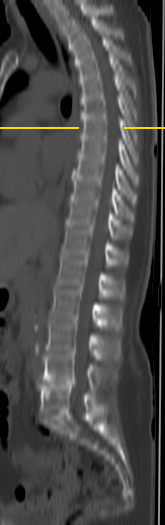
Sagittal CT along the spine; the yellow line, broken over the vertebra, marks the level of the next picture.
The slice is at T7.
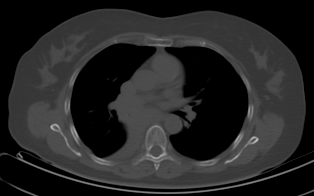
Transverse CT slice, bone window.
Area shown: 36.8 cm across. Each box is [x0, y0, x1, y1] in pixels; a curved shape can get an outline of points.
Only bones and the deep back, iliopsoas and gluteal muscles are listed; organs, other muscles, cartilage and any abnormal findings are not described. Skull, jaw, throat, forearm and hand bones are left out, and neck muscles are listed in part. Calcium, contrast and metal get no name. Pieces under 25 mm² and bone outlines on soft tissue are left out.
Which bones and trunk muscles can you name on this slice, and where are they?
| Structure | Location |
|---|---|
| part of T6 | [154, 163, 158, 169] |
| T7 vertebra | outline 155,125 165,135 165,151 177,157 179,163 166,158 158,162 149,159 136,164 132,162 147,152 154,157 163,152 157,144 148,150 145,146 147,131 |
| left 3rd rib | [203, 43, 216, 49] |
| left 4th rib | [242, 76, 250, 90] |
| left 5th rib | [247, 105, 252, 120] |
| left 6th rib | [232, 133, 242, 149] |
| left 7th rib | [196, 159, 217, 165] |
| right 4th rib | [69, 70, 77, 87] |
| right 5th rib | [65, 100, 68, 114] |
| right 6th rib | [71, 125, 79, 144] |
| right 7th rib | [91, 156, 112, 165] |
| sternum | [147, 37, 173, 46] |
| left scapula | [225, 136, 258, 162] |
| right scapula | [51, 124, 80, 155] |
| left deep back muscles | [160, 162, 185, 175] |
| right deep back muscles | [125, 161, 152, 174] |